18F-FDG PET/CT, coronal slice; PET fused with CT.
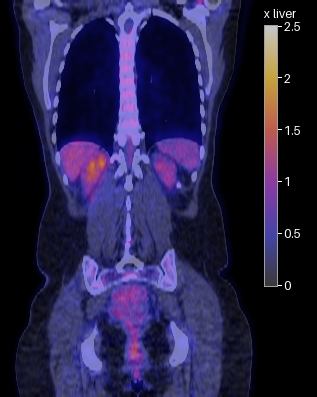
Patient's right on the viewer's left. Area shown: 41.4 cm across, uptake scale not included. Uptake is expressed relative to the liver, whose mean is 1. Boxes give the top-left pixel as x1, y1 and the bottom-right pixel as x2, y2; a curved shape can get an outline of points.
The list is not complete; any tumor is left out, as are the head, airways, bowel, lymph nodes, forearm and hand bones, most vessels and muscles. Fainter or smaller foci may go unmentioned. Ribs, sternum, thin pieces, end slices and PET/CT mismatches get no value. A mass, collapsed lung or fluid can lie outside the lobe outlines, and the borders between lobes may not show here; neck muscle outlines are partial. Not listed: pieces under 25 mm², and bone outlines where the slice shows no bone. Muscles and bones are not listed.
The plane lies in the back part of the trunk.
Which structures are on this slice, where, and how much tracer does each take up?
Anatomy and uptake:
- Left kidney: x1=153 y1=153 x2=176 y2=187
- Right kidney: x1=80 y1=153 x2=104 y2=193; mean uptake 1.4 times the liver's
- Liver: x1=61 y1=144 x2=98 y2=180; mean uptake on this slice 1.0 times the whole liver's mean
- Left lower lobe: x1=136 y1=56 x2=201 y2=149; mean uptake 0.3 times the liver's
- Right lower lobe: x1=56 y1=56 x2=118 y2=152; mean uptake 0.2 times the liver's
- Left upper lobe: x1=136 y1=16 x2=196 y2=71; mean uptake 0.2 times the liver's
- Right upper lobe: x1=65 y1=19 x2=118 y2=68; mean uptake 0.2 times the liver's
- Spleen: x1=157 y1=138 x2=199 y2=168; mean uptake 0.8 times the liver's